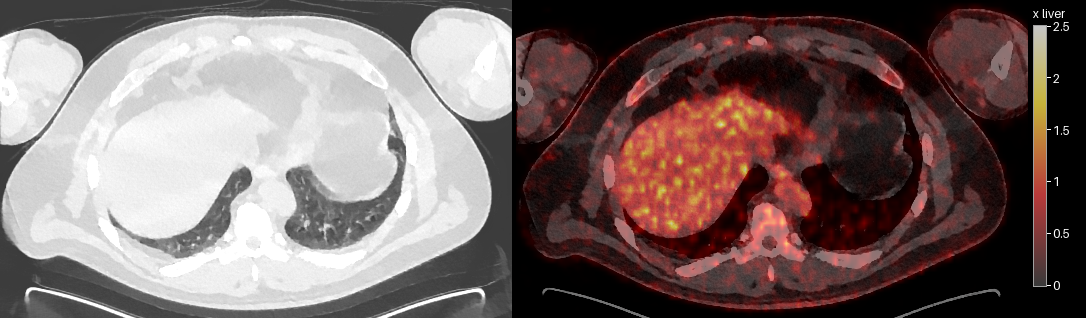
FDG PET/CT, transverse slice (lung window); left: CT; right: fused PET/CT.
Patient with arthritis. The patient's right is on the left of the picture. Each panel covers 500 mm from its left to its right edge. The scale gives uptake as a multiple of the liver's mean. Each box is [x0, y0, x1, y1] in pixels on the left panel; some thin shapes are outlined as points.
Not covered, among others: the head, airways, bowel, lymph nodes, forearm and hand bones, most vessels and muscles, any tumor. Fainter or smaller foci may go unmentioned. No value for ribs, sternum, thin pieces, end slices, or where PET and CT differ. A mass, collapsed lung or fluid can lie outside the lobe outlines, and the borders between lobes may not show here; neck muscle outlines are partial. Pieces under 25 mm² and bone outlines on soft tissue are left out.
Lower chest and upper abdomen.
[{"structure": "liver", "location": "[100, 94, 275, 237]", "uptake": "here 1.0 times the whole liver's mean"}, {"structure": "left lower lobe", "location": "[285, 132, 406, 250]", "uptake": "mean uptake 0.3 times the liver's"}, {"structure": "right lower lobe", "location": "outline 244,166 251,174 251,182 229,204 228,227 211,246 191,256 172,257 159,253 132,239 110,220 112,218 135,237 150,240 178,237 192,231 201,222 230,175", "uptake": "mean uptake 0.3 times the liver's"}, {"structure": "left upper lobe", "location": "[390, 108, 400, 131]"}, {"structure": "myocardium", "location": "[291, 135, 313, 158]"}, {"structure": "right ventricle", "location": "[309, 86, 322, 102]"}, {"structure": "aorta", "location": "[259, 180, 295, 216]", "uptake": "mean uptake 0.8 times the liver's"}, {"structure": "inferior vena cava", "location": "[232, 142, 258, 165]"}, {"structure": "left deep back muscles", "location": "[260, 260, 320, 286]", "uptake": "mean uptake 0.3 times the liver's"}, {"structure": "right deep back muscles", "location": "[191, 258, 250, 289]", "uptake": "mean uptake 0.2 times the liver's"}, {"structure": "left humerus", "location": "[476, 40, 496, 78]", "uptake": "mean uptake 0.2 times the liver's"}, {"structure": "right humerus", "location": "[0, 75, 17, 105]", "uptake": "mean uptake 0.1 times the liver's"}, {"structure": "sternum", "location": "[235, 36, 248, 44]"}, {"structure": "vertebrae (parts of two levels)", "location": "[219, 204, 287, 263] and [252, 267, 257, 279]", "uptake": "mean uptake 0.8 times the liver's"}, {"structure": "right ribs", "location": "outline 134,70 136,71 133,73 133,78 139,83 114,105 111,105 112,93 121,81 and [87, 155, 97, 186] and [98, 218, 122, 249] and outline 217,247 222,249 218,256 190,271 177,275 160,272 161,267 206,255"}, {"structure": "left ribs", "location": "[361, 64, 385, 88] and [406, 133, 416, 163] and [397, 190, 410, 215] and [275, 235, 283, 243] and [287, 249, 365, 268]"}]